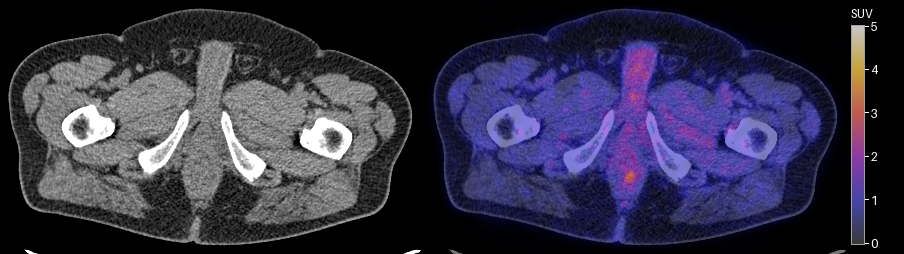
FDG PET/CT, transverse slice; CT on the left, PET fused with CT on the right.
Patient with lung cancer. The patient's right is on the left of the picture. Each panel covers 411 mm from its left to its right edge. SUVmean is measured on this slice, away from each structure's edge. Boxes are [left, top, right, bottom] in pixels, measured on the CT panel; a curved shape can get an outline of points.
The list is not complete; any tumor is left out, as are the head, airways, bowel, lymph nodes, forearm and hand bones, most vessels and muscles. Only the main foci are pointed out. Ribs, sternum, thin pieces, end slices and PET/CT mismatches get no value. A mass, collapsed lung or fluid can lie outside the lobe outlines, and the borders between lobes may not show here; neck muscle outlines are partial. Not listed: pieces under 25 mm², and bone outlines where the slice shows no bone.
Pelvic level.
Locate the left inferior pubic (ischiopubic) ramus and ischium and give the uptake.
Outline 222,111 229,116 238,143 263,161 263,170 252,180 248,180 233,161 222,129; SUVmean 1.0.
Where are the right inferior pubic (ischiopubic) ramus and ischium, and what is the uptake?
Outline 185,110 186,127 166,163 152,172 145,172 139,163 139,153 166,141; SUVmean 1.0.
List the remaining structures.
Right femur: [62, 105, 113, 146]; SUVmean 0.8
Left gluteus maximus: [253, 171, 354, 221]; SUVmean 0.7
Left iliopsoas: [313, 111, 320, 116]
Right gluteus maximus: [47, 159, 146, 213]; SUVmean 0.6
Left femur: [301, 117, 351, 158]; SUVmean 0.9